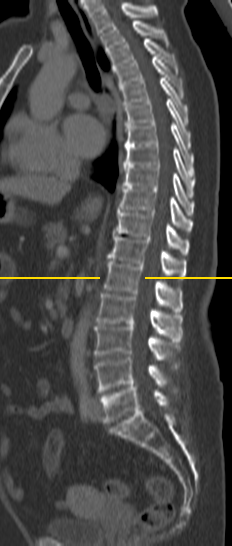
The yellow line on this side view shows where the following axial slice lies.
The line runs through the body of L1.
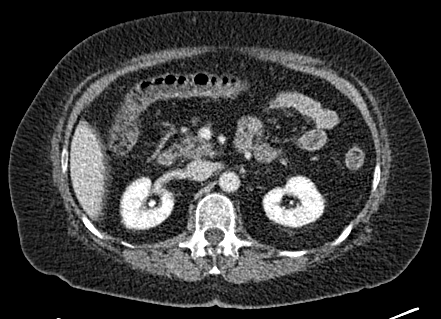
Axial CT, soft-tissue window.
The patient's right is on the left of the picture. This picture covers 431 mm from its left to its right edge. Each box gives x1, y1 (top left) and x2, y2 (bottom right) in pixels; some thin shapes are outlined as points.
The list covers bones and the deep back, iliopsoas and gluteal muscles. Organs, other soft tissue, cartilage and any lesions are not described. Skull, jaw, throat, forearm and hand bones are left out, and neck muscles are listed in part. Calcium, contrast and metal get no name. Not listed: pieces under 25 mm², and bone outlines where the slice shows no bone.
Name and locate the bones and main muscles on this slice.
Part of T12: x1=213 y1=267 x2=218 y2=271. L1 vertebra at x1=179 y1=193 x2=250 y2=256. Left 10th rib at x1=373 y1=164 x2=380 y2=188. Left 11th rib: x1=335 y1=224 x2=350 y2=243. The left 12th rib is at x1=281 y1=250 x2=306 y2=256. The right 10th rib is at x1=62 y1=149 x2=67 y2=169. The right 11th rib is at x1=82 y1=217 x2=100 y2=236. Left deep back muscles: x1=224 y1=249 x2=289 y2=282. Right deep back muscles at x1=130 y1=250 x2=207 y2=279.